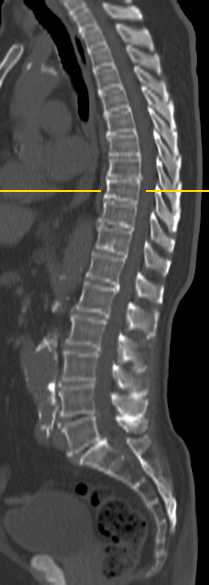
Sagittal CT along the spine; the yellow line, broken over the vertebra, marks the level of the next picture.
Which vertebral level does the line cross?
The line runs through the body of T9.
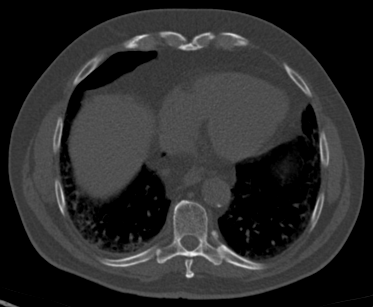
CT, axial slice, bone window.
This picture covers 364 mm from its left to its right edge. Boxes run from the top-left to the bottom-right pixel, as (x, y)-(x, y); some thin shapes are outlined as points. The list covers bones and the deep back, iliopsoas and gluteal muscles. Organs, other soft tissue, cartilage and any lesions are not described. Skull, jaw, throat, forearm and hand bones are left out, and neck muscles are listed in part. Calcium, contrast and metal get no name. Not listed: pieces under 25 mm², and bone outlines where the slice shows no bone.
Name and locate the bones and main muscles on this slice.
| Structure | Location |
|---|---|
| part of T8 | (185, 259)-(192, 278) |
| T9 | (156, 200)-(221, 264) |
| left rib 6 | (286, 65)-(311, 96) |
| left rib 7 | (319, 132)-(328, 167) |
| left rib 8 | (309, 194)-(323, 231) |
| left rib 9 | outline (218, 243) (261, 267) (245, 268) (225, 260) (217, 250) and (212, 231)-(216, 240) |
| right rib 6 | (73, 58)-(98, 85) |
| right rib 7 | (53, 119)-(61, 153) |
| right rib 8 | (55, 180)-(64, 216) |
| right rib 9 | outline (155, 247) (159, 249) (152, 258) (135, 264) (108, 265) (101, 261) (126, 259) |
| sternum | (180, 39)-(197, 49) |
| left paraspinal muscles | (193, 259)-(240, 278) |
| right paraspinal muscles | (139, 259)-(183, 275) |